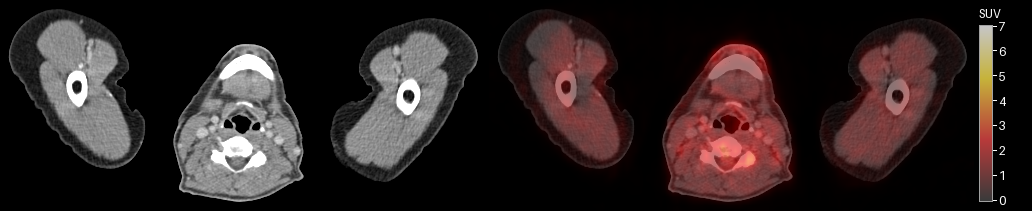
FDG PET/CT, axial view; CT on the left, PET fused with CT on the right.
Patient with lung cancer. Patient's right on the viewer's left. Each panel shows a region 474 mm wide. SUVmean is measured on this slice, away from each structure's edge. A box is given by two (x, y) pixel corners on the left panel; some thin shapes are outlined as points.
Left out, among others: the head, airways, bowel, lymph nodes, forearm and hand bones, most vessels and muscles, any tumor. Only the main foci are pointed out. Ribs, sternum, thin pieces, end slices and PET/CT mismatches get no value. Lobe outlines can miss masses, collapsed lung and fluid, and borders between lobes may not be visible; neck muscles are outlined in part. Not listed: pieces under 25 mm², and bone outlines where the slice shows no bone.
Level of the middle cervical spine.
| Structure | Location | Uptake |
|---|---|---|
| left humerus | (396, 80)-(419, 115) | mean SUV 0.7 |
| right humerus | (67, 71)-(86, 107) | mean SUV 1.2 |
| cervical vertebrae (parts of two levels) | (228, 136)-(248, 148) and (223, 141)-(233, 155) and (242, 144)-(251, 155) and (211, 150)-(228, 166) and (246, 152)-(265, 166) | - |